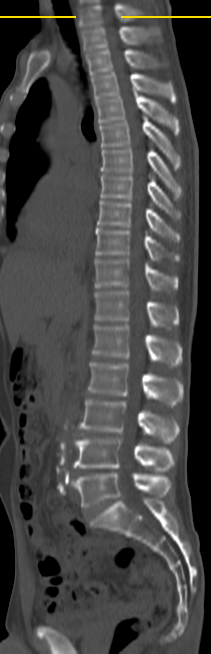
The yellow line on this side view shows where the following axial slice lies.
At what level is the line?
The slice is at T1.
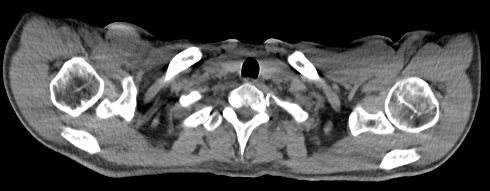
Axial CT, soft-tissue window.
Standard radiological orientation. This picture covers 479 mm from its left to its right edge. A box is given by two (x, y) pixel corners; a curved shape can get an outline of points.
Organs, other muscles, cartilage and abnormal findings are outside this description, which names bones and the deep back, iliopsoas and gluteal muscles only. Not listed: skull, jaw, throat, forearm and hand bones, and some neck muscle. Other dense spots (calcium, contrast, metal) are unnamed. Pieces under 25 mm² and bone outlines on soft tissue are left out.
[{"structure": "T1 vertebra", "location": "(223, 83)-(268, 153)"}, {"structure": "part of T2", "location": "(204, 113)-(220, 130) and (224, 108)-(234, 113)"}, {"structure": "left 1st rib", "location": "outline (268, 95) (282, 103) (297, 105) (307, 116) (302, 121) (296, 120) (276, 102) (268, 103)"}, {"structure": "right 1st rib", "location": "(180, 93)-(200, 105)"}, {"structure": "right 2nd rib", "location": "(184, 107)-(210, 125)"}, {"structure": "left clavicle", "location": "(288, 52)-(318, 80)"}, {"structure": "right clavicle", "location": "(164, 47)-(201, 81)"}, {"structure": "left humerus", "location": "(385, 77)-(438, 133)"}, {"structure": "right humerus", "location": "(50, 57)-(103, 116)"}, {"structure": "left scapula", "location": "(349, 105)-(394, 136) and (380, 149)-(418, 169)"}, {"structure": "right scapula", "location": "(93, 78)-(135, 121) and (62, 127)-(99, 152)"}, {"structure": "left deep back muscles", "location": "(249, 128)-(280, 159)"}, {"structure": "right deep back muscles", "location": "(206, 125)-(234, 156)"}]